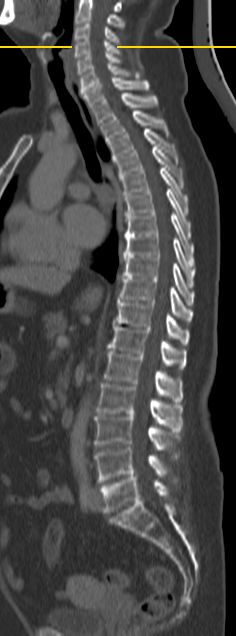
The yellow line on this side view shows where the following axial slice lies.
The line runs through the body of C4.
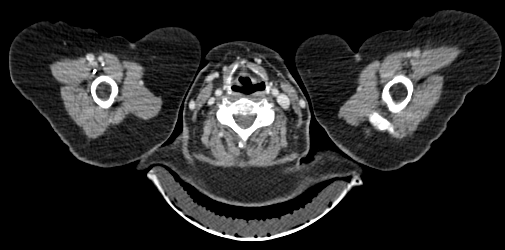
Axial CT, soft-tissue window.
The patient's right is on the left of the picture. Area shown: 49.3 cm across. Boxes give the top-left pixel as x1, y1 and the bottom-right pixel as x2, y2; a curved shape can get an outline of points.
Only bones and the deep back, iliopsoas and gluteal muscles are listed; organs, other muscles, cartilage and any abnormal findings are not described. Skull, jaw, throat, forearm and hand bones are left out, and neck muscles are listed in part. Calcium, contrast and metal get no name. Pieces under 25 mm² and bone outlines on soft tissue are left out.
Structures:
- C4 vertebra: x1=217 y1=99 x2=273 y2=138
- Left humerus: x1=381 y1=76 x2=411 y2=113
- Right humerus: x1=91 y1=76 x2=117 y2=108
- Left scapula: x1=369 y1=113 x2=393 y2=132